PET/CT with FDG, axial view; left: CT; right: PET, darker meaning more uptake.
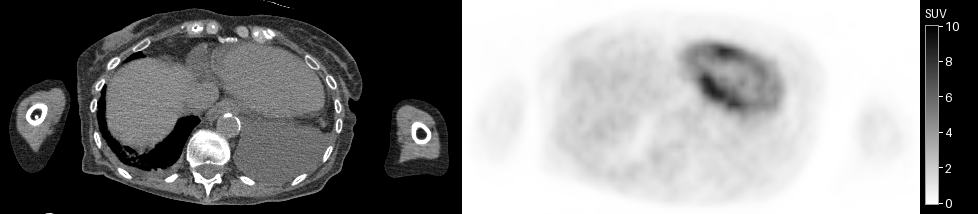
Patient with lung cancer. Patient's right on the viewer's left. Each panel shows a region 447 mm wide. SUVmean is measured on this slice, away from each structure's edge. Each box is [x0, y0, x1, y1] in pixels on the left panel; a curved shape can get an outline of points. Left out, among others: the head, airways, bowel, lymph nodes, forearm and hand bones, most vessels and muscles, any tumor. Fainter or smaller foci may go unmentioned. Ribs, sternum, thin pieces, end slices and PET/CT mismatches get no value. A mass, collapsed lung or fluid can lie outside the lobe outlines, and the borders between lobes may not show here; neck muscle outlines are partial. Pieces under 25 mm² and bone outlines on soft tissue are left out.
Lower chest and upper abdomen.
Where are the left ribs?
At [305, 55, 318, 68] and [326, 75, 336, 88] and [336, 100, 341, 112] and [336, 120, 341, 131] and [323, 146, 331, 160] and [292, 174, 305, 183] and [239, 176, 253, 183].
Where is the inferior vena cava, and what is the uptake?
At [183, 83, 216, 111]; SUVmean about 1.7, similar to the liver.
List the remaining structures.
Liver: [106, 61, 193, 146]; SUVmean about 2.0
Right ventricle: [225, 47, 287, 99]; SUVmean about 5.3, well above the liver
Vertebra: [186, 132, 230, 165] and [194, 174, 221, 194]
Left ventricle: [276, 66, 313, 112]; SUVmean about 4.2, well above the liver
Right deep back muscles: [166, 181, 202, 197]
Left deep back muscles: [214, 181, 258, 199]; SUVmean about 0.8
Left humerus: [411, 122, 430, 144]; SUVmean about 0.6
Right humerus: [26, 103, 47, 125]; SUVmean about 0.7
Aorta: [217, 113, 239, 136]; SUVmean about 1.9, similar to the liver
Myocardium: outline 297,57 305,63 308,76 321,82 319,98 322,103 309,120 300,114 309,110 314,103 310,97 311,84 306,79 307,72 300,65 291,69 282,66 293,63 and outline 274,77 279,82 277,86 279,101 293,112 279,113 280,109 269,103 268,93; peak SUV 7.8 in this picture
Right lower lobe: outline 186,117 194,117 193,128 178,156 162,160 158,155 155,162 151,158 146,162 146,155 155,151 173,133 176,137 178,135 175,129 and [97, 99, 104, 112]
Right ribs: [134, 40, 150, 51] and [108, 58, 119, 68] and [95, 80, 104, 89] and [91, 100, 96, 111] and [94, 132, 99, 146] and [118, 167, 130, 177] and [165, 174, 178, 182]